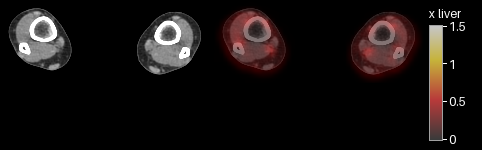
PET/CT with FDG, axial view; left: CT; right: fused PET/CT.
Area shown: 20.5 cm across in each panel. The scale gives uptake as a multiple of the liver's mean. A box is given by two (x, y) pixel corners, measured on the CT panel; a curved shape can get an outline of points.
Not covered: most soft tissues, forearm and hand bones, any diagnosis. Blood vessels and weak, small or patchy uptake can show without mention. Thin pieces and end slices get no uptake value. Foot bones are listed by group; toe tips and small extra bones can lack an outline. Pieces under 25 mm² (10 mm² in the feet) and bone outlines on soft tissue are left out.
The slice passes through the lower legs.
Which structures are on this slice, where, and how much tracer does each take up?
On this slice:
- Left fibula: (179, 47)-(189, 58)
- Right fibula: (19, 42)-(30, 54)
- Left tibia: (154, 20)-(180, 45); mean uptake 0.1 times the liver's
- Right tibia: (29, 16)-(56, 42); mean uptake 0.1 times the liver's